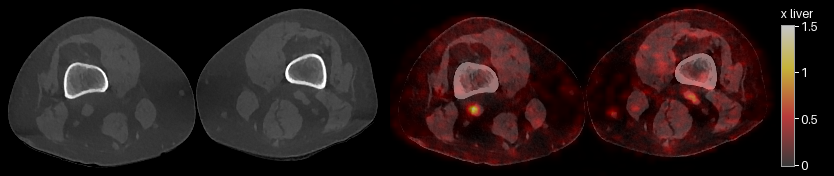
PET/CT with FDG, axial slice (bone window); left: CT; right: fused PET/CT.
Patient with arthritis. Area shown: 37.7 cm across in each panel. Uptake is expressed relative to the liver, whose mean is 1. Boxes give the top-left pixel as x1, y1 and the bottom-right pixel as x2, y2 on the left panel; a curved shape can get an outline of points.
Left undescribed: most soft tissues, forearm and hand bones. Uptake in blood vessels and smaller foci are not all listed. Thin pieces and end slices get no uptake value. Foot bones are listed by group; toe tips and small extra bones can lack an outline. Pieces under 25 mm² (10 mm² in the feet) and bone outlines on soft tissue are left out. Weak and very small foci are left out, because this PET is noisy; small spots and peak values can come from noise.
The slice passes through the thighs.
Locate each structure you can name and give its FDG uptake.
Left femur, x1=285 y1=52 x2=327 y2=88, mean uptake 0.2 times the liver's. Right femur, x1=64 y1=61 x2=107 y2=97, mean uptake 0.2 times the liver's.